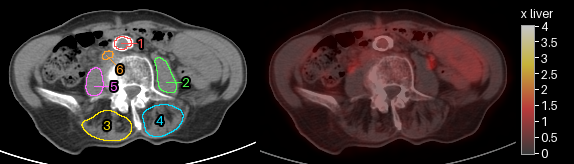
[18F]FDG PET/CT, transverse slice; left: CT; right: fused PET/CT.
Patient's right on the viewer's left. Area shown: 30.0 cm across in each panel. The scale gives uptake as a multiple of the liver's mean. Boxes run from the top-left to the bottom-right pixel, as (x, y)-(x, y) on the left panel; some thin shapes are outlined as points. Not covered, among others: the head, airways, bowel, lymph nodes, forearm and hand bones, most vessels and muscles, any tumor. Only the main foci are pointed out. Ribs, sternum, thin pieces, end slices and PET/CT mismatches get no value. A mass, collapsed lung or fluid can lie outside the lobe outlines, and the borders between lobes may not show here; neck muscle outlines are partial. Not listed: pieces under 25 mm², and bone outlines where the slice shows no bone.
Level of the iliac crests.
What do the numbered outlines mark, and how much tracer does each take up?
1: aorta
2: left psoas muscle, about 0.2 x liver
3: right paraspinal muscles, about 0.3 x liver
4: left paraspinal muscles, about 0.3 x liver
5: right psoas muscle, about 0.3 x liver
6: IVC
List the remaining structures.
Right iliac bone: (42, 89)-(76, 109)
Vertebrae (parts of two levels): (109, 56)-(171, 108) and (132, 99)-(143, 109) and (117, 100)-(127, 111) and (133, 109)-(140, 129); about 0.5 x liver